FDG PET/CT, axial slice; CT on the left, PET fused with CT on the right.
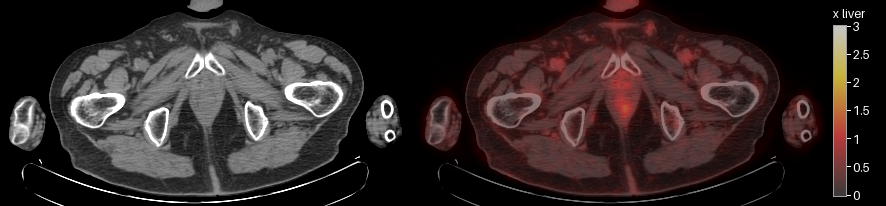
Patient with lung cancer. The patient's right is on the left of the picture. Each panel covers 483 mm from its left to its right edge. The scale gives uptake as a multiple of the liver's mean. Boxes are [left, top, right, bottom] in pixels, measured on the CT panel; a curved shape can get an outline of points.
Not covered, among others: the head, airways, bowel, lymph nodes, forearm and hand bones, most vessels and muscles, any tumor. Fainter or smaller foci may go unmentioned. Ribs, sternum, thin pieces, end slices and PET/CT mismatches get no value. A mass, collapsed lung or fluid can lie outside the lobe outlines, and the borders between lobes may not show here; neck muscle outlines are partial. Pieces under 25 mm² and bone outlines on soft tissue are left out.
Pelvis.
On this slice:
Left gluteus maximus: [230, 128, 314, 173]; mean uptake 0.3 times the liver's
Right gluteus maximus: [96, 136, 191, 176]; mean uptake 0.3 times the liver's
Left iliopsoas: [283, 59, 303, 78]; mean uptake 0.3 times the liver's
Right iliopsoas: [106, 68, 127, 89]; mean uptake 0.3 times the liver's
Left ischium: [245, 102, 267, 140]; mean uptake 0.4 times the liver's
Left pubic body: [205, 53, 223, 75]
Right ischium: [145, 107, 168, 146]; mean uptake 0.3 times the liver's
Right pubic body: [185, 54, 203, 77]
Left femur: [285, 80, 342, 116]; mean uptake 0.2 times the liver's
Right femur: [71, 92, 124, 127]; mean uptake 0.2 times the liver's